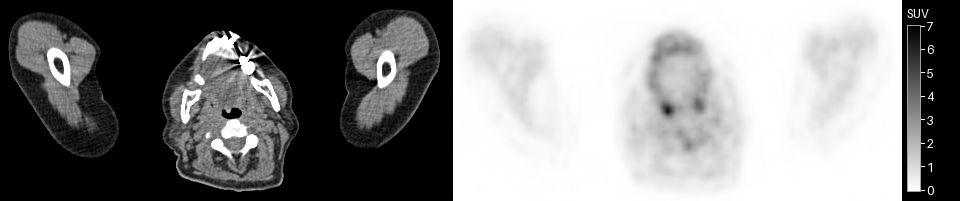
FDG PET/CT, axial view; left: CT; right: PET, darker meaning more uptake.
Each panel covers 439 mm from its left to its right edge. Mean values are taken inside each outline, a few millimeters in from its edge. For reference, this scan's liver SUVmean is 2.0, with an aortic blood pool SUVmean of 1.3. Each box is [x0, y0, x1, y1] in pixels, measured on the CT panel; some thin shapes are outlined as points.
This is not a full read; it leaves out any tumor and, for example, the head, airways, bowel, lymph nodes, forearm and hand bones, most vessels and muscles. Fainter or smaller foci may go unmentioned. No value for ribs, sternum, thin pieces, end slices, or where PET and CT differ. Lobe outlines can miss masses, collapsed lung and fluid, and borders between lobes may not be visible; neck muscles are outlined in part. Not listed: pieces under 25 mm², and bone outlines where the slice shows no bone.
Level of the upper cervical spine.
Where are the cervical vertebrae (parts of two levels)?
At [226, 120, 239, 128] and [235, 126, 245, 136] and [222, 129, 231, 137] and [246, 135, 258, 146] and [211, 140, 222, 148] and [242, 146, 250, 154] and [217, 147, 231, 157].
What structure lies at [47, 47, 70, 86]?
Right humerus, mean SUV 0.8.
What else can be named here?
Left humerus: [377, 50, 395, 88]; mean SUV 0.8
Focal uptake at the level of the upper neck, right of the midline, in front of the spine, at [206, 98, 227, 118]: SUV up to 6.7 here. Focal uptake at the level of the upper neck, left of the midline, in front of the spine, at [238, 96, 251, 112]: SUV up to 4.3 here. A focus of increased uptake lies at the level of the upper neck, over 4 cm in front of the spine, at [200, 43, 239, 63]; SUV up to 3.6 here. There is a focus of increased uptake at the level of the upper neck, right of the midline, in front of the spine (SUV up to 3.0 here), at [197, 71, 203, 88].